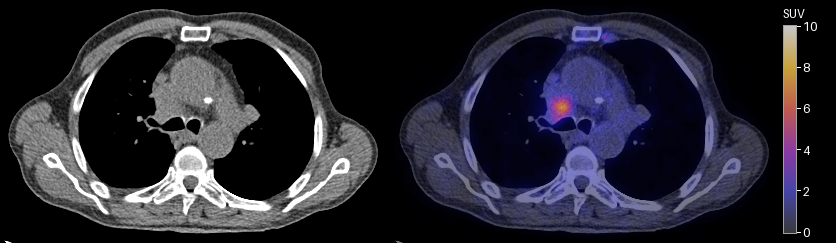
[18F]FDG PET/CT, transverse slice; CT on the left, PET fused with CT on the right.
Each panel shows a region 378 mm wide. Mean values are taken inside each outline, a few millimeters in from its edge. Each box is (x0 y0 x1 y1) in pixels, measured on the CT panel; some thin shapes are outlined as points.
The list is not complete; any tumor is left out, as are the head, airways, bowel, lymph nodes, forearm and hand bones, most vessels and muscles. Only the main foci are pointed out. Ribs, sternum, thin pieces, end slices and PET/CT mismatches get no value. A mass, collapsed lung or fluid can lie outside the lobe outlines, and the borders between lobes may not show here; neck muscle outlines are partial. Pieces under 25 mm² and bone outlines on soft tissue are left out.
Chest.
Left lower lobe (215 152 306 198): SUVmean 0.3. Right lower lobe (88 145 174 188): SUVmean 0.4. Left upper lobe (215 39 314 160): SUVmean 0.4. Right upper lobe, (79 38 172 160), SUVmean 0.4. Aorta, (176 59 214 101) and (199 124 234 158), SUVmean 1.2. Pulmonary artery: (218 93 241 131). Left deep back muscles, (191 199 226 220), SUVmean 0.7. Right deep back muscles, (151 198 181 217), SUVmean 0.8. Left scapula outline 341,158 347,159 350,163 346,172 332,175 315,192 285,210 296,197 324,181 334,164: SUVmean 1.0. Right scapula: outline 48,153 58,157 65,170 76,179 79,187 95,195 104,210 92,198 80,192 61,169 50,167 44,161 43,157. The sternum is at (181 26 210 40). The vertebrae (parts of two levels) are at (175 147 204 164) and outline 204,167 204,183 217,192 224,206 195,191 199,178 194,174 185,174 181,179 184,192 156,203 156,196 176,180 178,170 200,172 and (184 198 194 212), SUVmean 1.1. The right ribs are at (73 75 92 111) and (73 139 86 172) and outline 170,168 173,170 171,181 151,199 128,200 129,194 161,181 and (91 182 109 197). Left ribs: (278 48 306 87) and (315 118 321 155) and outline 210,170 215,181 226,191 239,198 264,202 267,208 248,209 230,205 208,182 and (287 173 309 197).
Focal uptake in the chest, right of the midline, at (158 93 181 122): peak SUV 7.1 in this picture.